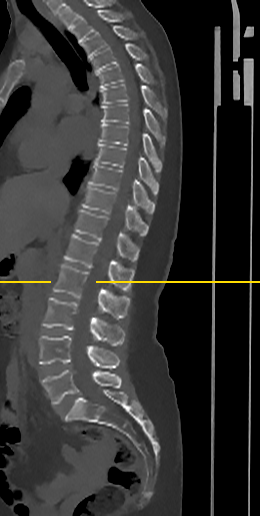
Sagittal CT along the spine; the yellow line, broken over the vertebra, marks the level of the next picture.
The slice is at L2.
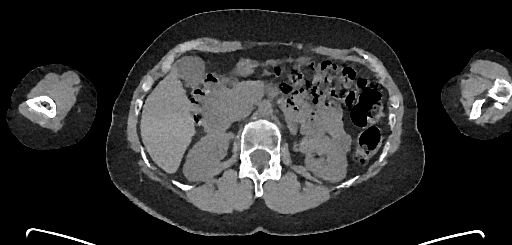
Transverse CT slice, soft-tissue window.
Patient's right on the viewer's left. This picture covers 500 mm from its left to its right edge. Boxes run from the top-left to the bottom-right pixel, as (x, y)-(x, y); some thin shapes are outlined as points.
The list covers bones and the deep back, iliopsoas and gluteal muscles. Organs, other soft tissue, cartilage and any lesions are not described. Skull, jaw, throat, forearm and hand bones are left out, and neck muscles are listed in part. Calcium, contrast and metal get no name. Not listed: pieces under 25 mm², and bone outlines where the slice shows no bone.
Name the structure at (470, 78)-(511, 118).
Left humerus.
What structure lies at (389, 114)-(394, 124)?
Left 10th rib.
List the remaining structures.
Right 11th rib: (141, 148)-(148, 166)
Left 12th rib: (338, 176)-(359, 186)
Right humerus: (26, 95)-(56, 117)
Left deep back muscles: (266, 174)-(322, 210)
Right deep back muscles: (194, 173)-(251, 210)
Right 10th rib: (135, 100)-(142, 113)
Left 11th rib: (380, 151)-(385, 159)
L2 vertebra: (239, 119)-(283, 178)
Part of L1: (245, 167)-(272, 195)
Right 12th rib: (172, 181)-(191, 189)